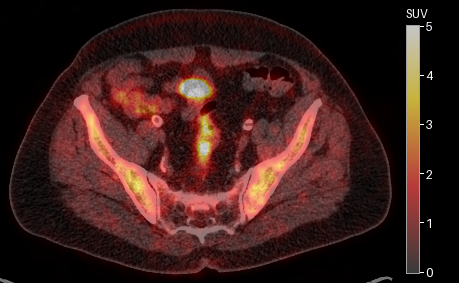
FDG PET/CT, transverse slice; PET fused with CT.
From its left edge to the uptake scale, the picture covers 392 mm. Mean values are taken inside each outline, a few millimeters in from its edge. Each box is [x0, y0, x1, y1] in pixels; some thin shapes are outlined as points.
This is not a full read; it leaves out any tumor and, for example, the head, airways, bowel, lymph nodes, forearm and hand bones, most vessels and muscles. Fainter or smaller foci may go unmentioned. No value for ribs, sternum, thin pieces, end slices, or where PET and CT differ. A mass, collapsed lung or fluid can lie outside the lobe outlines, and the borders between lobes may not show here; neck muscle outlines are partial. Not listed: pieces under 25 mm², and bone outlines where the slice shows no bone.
Pelvis.
| Structure | Location | Uptake |
|---|---|---|
| left iliac artery | [244, 119, 252, 128] | - |
| right iliac artery | [151, 116, 161, 125] | - |
| left iliac vein | [239, 134, 249, 148] | - |
| right iliac vein | [156, 129, 164, 141] | - |
| left deep back muscles | [211, 233, 229, 245] | - |
| right deep back muscles | [173, 231, 195, 247] | SUVmean about 0.8 |
| left gluteus maximus | outline 334,185 343,188 343,196 332,212 288,227 253,244 242,241 242,234 248,228 279,206 | SUVmean about 0.6 |
| right gluteus maximus | [62, 189, 164, 249] | SUVmean about 0.6 |
| left gluteus medius | outline 336,120 343,122 347,136 346,159 340,179 335,184 319,185 279,198 277,196 285,183 327,150 331,126 | SUVmean about 0.8 |
| right gluteus medius | outline 62,122 69,123 72,128 76,153 97,173 121,186 126,198 113,198 95,188 77,187 54,178 50,162 51,140 54,129 | SUVmean about 0.8 |
| left gluteus minimus | outline 319,111 332,114 335,121 313,158 295,172 290,172 291,165 305,152 313,138 314,117 | SUVmean about 0.8 |
| right gluteus minimus | outline 74,113 78,113 84,123 87,141 93,152 109,166 112,175 91,164 77,150 71,118 | SUVmean about 0.9 |
| left iliopsoas | [251, 94, 313, 158] | SUVmean about 0.7 |
| right iliopsoas | [96, 106, 155, 161] | SUVmean about 0.7 |
| left ilium | outline 317,99 321,104 313,117 309,141 303,153 284,171 263,207 248,218 244,194 251,171 260,162 281,152 | SUVmean about 2.5 |
| right ilium | outline 83,94 98,119 104,138 120,156 141,166 149,176 146,176 147,182 155,193 153,221 148,221 140,213 116,171 91,147 87,122 74,105 74,100 | SUVmean about 2.5 |
| sacrum | [150, 174, 249, 242] | SUVmean about 1.1 |
There is increased uptake outside the named organs at [199, 141, 208, 155] and [203, 122, 209, 133] (brightest of these: peak over SUV 5, where the scale ends). Uptake is also increased at [180, 79, 209, 97] (peak over SUV 5, where the scale ends).